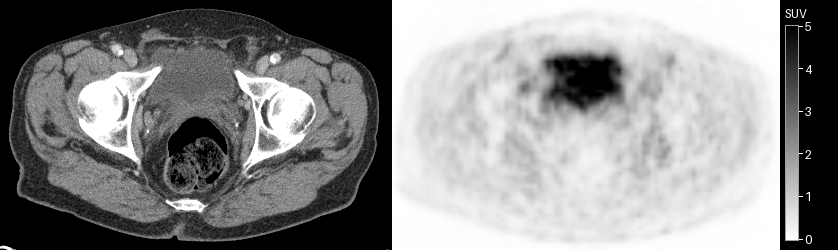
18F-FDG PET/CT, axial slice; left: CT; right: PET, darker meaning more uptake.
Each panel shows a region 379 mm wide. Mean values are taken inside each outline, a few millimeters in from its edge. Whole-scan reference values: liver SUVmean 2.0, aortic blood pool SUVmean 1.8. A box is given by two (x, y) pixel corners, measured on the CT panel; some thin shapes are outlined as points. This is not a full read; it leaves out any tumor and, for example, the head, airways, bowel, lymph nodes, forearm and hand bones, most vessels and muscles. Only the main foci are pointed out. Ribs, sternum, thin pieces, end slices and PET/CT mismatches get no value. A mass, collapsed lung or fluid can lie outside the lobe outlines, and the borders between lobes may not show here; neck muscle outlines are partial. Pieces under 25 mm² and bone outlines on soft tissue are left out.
Pelvic level.
Urinary bladder (147, 47)-(236, 104): peak over SUV 5, where the scale ends. Left external iliac or femoral artery at (270, 52)-(280, 64). Right external iliac or femoral artery at (112, 45)-(122, 55). Left external iliac or femoral vein at (257, 57)-(269, 73). The right external iliac or femoral vein is at (123, 49)-(137, 65). Left gluteus maximus, (210, 157)-(345, 224), SUVmean about 0.7. The right gluteus maximus is at (41, 148)-(163, 221), SUVmean about 0.7. The left gluteus medius is at (329, 146)-(343, 156). Right gluteus medius, (26, 82)-(56, 144), SUVmean about 0.8. Left gluteus minimus at outline (334, 88) (340, 94) (336, 128) (328, 138) (322, 142) (315, 142) (331, 115) (331, 96). Right gluteus minimus, (50, 100)-(80, 136), SUVmean about 0.9. Left iliopsoas (274, 57)-(317, 81): SUVmean about 0.7. Right iliopsoas, (75, 48)-(116, 71), SUVmean about 0.8. Left hip bone around the acetabulum outline (235, 69) (247, 77) (268, 77) (282, 83) (282, 90) (271, 104) (271, 98) (263, 102) (263, 115) (269, 111) (278, 126) (295, 134) (300, 132) (302, 136) (290, 148) (260, 159) (246, 170) (243, 165) (254, 147) (257, 126) (252, 100) (238, 84): SUVmean about 1.3. The right hip bone around the acetabulum is at outline (157, 66) (160, 66) (159, 73) (137, 96) (131, 116) (129, 136) (137, 157) (134, 161) (95, 141) (84, 130) (84, 122) (105, 122) (112, 115) (117, 94) (104, 82) (113, 74) (146, 72), SUVmean about 1.2. Coccyx or lowest sacrum: (170, 199)-(205, 210). The left femur is at (268, 87)-(314, 135), SUVmean about 0.6. Right femur, (78, 80)-(122, 125), SUVmean about 0.6.